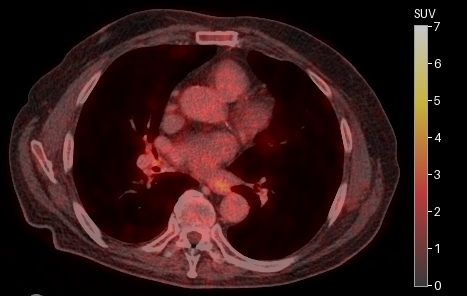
FDG PET/CT, transverse slice; PET fused with CT.
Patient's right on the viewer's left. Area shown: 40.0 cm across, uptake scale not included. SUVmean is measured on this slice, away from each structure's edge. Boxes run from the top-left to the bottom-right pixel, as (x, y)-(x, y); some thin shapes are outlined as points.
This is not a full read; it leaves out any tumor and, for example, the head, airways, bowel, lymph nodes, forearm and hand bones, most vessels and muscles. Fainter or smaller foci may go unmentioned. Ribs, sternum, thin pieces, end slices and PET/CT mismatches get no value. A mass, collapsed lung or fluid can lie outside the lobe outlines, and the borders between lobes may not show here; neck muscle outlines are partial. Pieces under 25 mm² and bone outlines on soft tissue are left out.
Chest.
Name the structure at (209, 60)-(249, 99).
Right ventricle, SUVmean 1.7.
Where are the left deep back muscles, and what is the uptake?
At (198, 257)-(238, 276); SUVmean 1.2.
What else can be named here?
Right lower lobe: (73, 133)-(195, 241); SUVmean 0.5
Vertebrae (parts of two levels): (175, 191)-(198, 210) and (199, 197)-(208, 204) and outline (192, 228) (206, 231) (212, 249) (217, 250) (220, 254) (220, 261) (216, 261) (210, 255) (208, 249) (196, 247) (201, 241) (202, 234) and (170, 233)-(189, 247) and (186, 253)-(198, 276)
Right middle lobe: (84, 82)-(172, 155); SUVmean 0.5
Sternum: (196, 31)-(239, 46)
Left lower lobe: (227, 151)-(342, 258); SUVmean 0.4
Myocardium: (235, 99)-(275, 136); SUVmean 1.5
Right scapula: outline (32, 141) (37, 141) (41, 145) (45, 157) (50, 163) (55, 181) (48, 176) (41, 166) (32, 149)
Left upper lobe: (230, 51)-(342, 176); SUVmean 0.5
Right ribs: (76, 73)-(98, 104) and (64, 134)-(72, 172) and outline (76, 203) (97, 226) (100, 238) (106, 247) (95, 241) (84, 229) (75, 212) and outline (172, 218) (177, 227) (177, 234) (158, 251) (141, 250) (167, 231)
Left ribs: (309, 71)-(331, 96) and (341, 119)-(351, 152) and (329, 185)-(345, 225) and outline (218, 226) (229, 245) (245, 257) (258, 262) (292, 261) (277, 270) (256, 270) (235, 264) (225, 257) (212, 238)
Left atrium: (179, 133)-(234, 173); SUVmean 1.9
Right upper lobe: (92, 45)-(214, 92) and (75, 106)-(97, 141); SUVmean 0.5
Aorta: (179, 86)-(221, 121) and (219, 193)-(249, 222); SUVmean 2.0
Right deep back muscles: (147, 253)-(188, 272); SUVmean 1.2